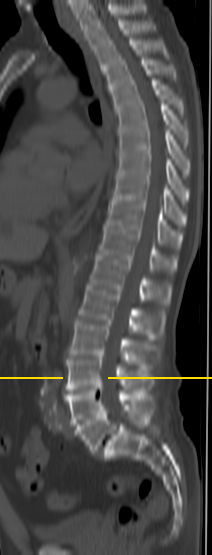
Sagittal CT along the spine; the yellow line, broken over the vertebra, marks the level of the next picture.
Level: L3.
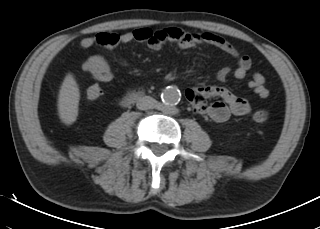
Transverse CT slice, soft-tissue window.
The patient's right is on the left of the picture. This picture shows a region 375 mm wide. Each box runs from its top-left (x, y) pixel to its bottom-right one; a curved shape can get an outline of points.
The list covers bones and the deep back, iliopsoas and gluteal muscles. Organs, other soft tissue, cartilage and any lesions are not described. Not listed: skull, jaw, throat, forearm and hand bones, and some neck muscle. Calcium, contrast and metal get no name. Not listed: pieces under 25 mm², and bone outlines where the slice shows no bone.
L3 vertebra: (138, 115) to (180, 143) and outline (145, 149) (158, 158) (181, 149) (198, 159) (177, 153) (172, 159) (166, 160) (158, 172) (158, 186) (154, 188) (152, 164) (148, 158) (142, 156). The part of L4 is at (136, 147) to (144, 154). Left deep back muscles: (163, 163) to (214, 204). The right deep back muscles are at (97, 158) to (150, 200). Left psoas: (183, 121) to (208, 152). The right psoas is at (104, 112) to (135, 147).